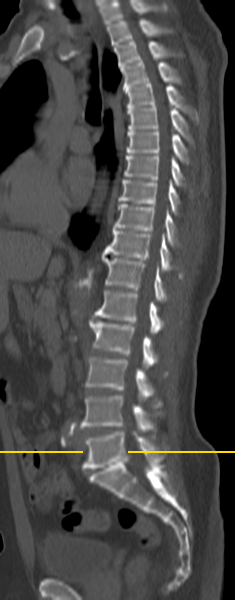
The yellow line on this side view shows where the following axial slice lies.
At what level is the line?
The line runs through the body of L5.
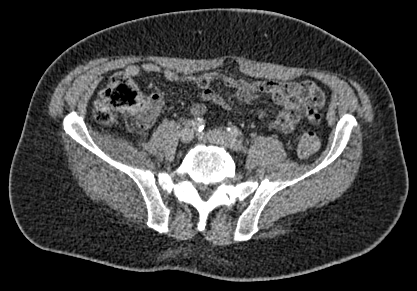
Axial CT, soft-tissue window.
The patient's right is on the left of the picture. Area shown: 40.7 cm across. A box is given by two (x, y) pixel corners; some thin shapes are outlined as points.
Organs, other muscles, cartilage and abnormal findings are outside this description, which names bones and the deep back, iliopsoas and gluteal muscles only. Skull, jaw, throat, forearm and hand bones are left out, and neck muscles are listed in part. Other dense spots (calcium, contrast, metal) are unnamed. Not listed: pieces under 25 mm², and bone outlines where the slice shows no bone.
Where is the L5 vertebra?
At (179, 146)-(234, 183) and outline (190, 187) (204, 203) (218, 192) (224, 193) (229, 200) (229, 203) (219, 203) (207, 210) (201, 229) (199, 210) (192, 203) (179, 199).
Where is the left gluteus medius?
Outline (353, 137) (359, 144) (359, 162) (352, 180) (339, 195) (280, 222) (268, 224) (263, 221) (266, 208) (281, 192) (330, 167).
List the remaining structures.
Right gluteus medius: (64, 140)-(144, 217)
Left iliopsoas: (245, 136)-(330, 178)
Sacrum: (225, 181)-(257, 200) and (158, 173)-(181, 192)
Left gluteus maximus: (271, 228)-(287, 236)
Right deep back muscles: (171, 203)-(196, 237)
Right iliopsoas: (92, 121)-(179, 168)
Right ilium: outline (73, 110) (81, 116) (87, 134) (102, 152) (133, 169) (152, 173) (161, 202) (169, 210) (167, 231) (159, 232) (147, 225) (147, 204) (138, 184) (126, 172) (85, 148) (65, 131) (64, 118)
Left deep back muscles: (208, 209)-(233, 243)
Left ilium: outline (344, 113) (354, 116) (355, 123) (340, 154) (318, 171) (278, 189) (261, 209) (257, 231) (249, 239) (235, 240) (239, 217) (252, 202) (262, 181) (292, 180) (314, 169) (332, 148) (336, 124)